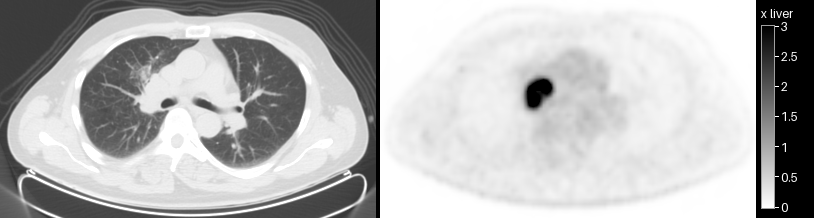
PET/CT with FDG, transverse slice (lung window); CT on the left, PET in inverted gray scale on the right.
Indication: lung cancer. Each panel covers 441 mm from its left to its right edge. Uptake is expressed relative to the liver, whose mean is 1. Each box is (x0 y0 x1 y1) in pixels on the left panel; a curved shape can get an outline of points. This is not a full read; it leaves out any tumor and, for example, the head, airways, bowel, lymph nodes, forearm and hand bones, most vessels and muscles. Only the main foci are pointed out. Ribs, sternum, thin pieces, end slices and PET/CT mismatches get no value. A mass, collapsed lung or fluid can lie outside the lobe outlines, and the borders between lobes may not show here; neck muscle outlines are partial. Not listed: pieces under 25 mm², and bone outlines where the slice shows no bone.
Thoracic level.
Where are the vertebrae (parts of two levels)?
At (171 109 192 132) and outline 170,113 170,125 185,131 189,142 201,153 204,160 186,151 172,155 153,153 164,141 165,122 and (171 154 181 170).
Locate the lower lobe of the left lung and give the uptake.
At (201 127 280 168); about 0.3 x liver.
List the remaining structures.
Aorta: (176 49 204 77) and (196 112 221 136); about 0.7 x liver
Right ribs: (105 36 133 53) and (75 71 85 88) and (72 106 80 128) and (159 132 163 140) and (83 144 102 163)
Upper lobe of the right lung: (79 36 198 116); about 0.2 x liver
Right paraspinal muscles: (141 155 170 181); about 0.3 x liver
Left paraspinal muscles: (179 156 211 180); about 0.3 x liver
Upper lobe of the left lung: (213 36 305 146); about 0.2 x liver
Lower lobe of the right lung: (82 112 167 159); about 0.3 x liver
Left scapula: outline 325,139 331,140 328,146 323,148 312,147 295,162 275,170 280,166 293,162 306,149 316,142
Sternum: (186 26 209 37)
Pulmonary artery: outline 211,65 218,65 221,69 222,86 231,101 233,111 243,121 239,126 230,121 204,90 183,88 199,80; about 0.6 x liver
Left ribs: (260 36 267 40) and (300 64 310 84) and (297 110 309 134) and outline 195,133 207,151 230,169 245,171 272,164 251,177 239,177 226,172 207,159 194,144 191,137
Right scapula: outline 42,132 65,146 76,160 96,170 90,169 73,159 61,145 45,144 40,139 40,133
There is a focus of increased uptake in the chest, right of the midline, next to the upper lobe of the right lung (peak above the display maximum of 3 x liver), at (144 77 173 110).